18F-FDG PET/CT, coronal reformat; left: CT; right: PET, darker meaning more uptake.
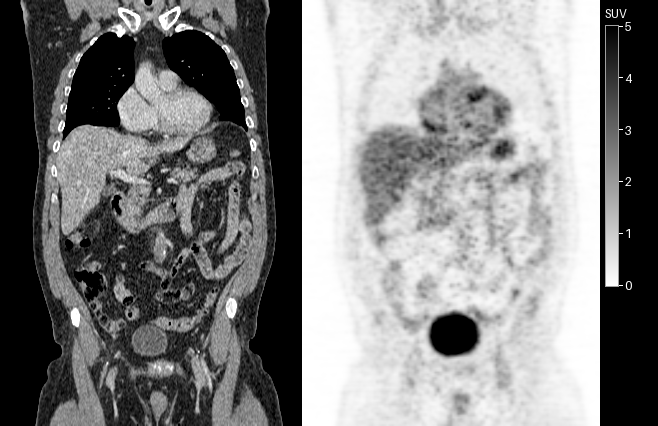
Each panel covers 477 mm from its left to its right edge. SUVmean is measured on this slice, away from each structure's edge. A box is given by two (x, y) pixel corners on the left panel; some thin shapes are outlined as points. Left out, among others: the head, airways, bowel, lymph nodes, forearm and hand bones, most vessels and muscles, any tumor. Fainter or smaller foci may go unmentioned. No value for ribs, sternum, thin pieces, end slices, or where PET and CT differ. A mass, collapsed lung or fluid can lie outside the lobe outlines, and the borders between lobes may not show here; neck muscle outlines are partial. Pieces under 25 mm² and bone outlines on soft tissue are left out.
The plane lies in the middle of the trunk.
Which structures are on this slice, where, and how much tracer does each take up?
The urinary bladder is at (133, 325)-(166, 354), peak over SUV 5, where the scale ends. The gallbladder is at (101, 184)-(114, 196). Liver (56, 126)-(189, 234): SUVmean about 2.6. The right lower lobe is at (63, 133)-(67, 136). The right middle lobe is at (63, 88)-(126, 132), SUVmean about 0.5, well below the liver. Left upper lobe, (162, 30)-(245, 128), SUVmean about 0.5, well below the liver. Right upper lobe, (71, 34)-(133, 89), SUVmean about 0.4, well below the liver. Pancreas, (126, 184)-(148, 215) and (170, 167)-(196, 181), SUVmean about 1.9, below the liver. Stomach, (186, 137)-(215, 162), SUVmean about 3.0, above the liver. The left thyroid lobe is at (147, 11)-(152, 18). The myocardium is at outline (176, 88) (195, 90) (210, 103) (212, 113) (205, 127) (191, 134) (170, 134) (159, 127) (157, 107) (163, 111) (169, 123) (175, 128) (193, 128) (204, 117) (205, 109) (198, 98) (191, 95) (183, 95) (175, 100) (168, 100) (165, 97) (167, 92), SUVmean about 2.7, similar to the liver. Right atrium (117, 86)-(154, 132): SUVmean about 2.3, similar to the liver. The left ventricle is at (157, 96)-(204, 128), SUVmean about 2.3, similar to the liver. Right ventricle at (151, 107)-(160, 128). Aorta (134, 64)-(161, 102) and (153, 233)-(165, 260): SUVmean about 2.0, below the liver. Left femoral artery at (200, 357)-(207, 374). Left femoral vein, (192, 357)-(202, 376), SUVmean about 1.6, below the liver. Right femoral vein at (108, 368)-(114, 380). The portal and splenic vein is at (109, 169)-(148, 183) and (166, 176)-(177, 183), SUVmean about 1.8, below the liver. Main pulmonary artery (158, 71)-(177, 91): SUVmean about 1.8, below the liver. Left iliopsoas, (211, 310)-(233, 363), SUVmean about 0.8. Right iliopsoas, (80, 325)-(97, 363), SUVmean about 0.6. The left ilium is at (225, 298)-(236, 316), SUVmean about 1.6. The left pubic bone near the pubic tubercle is at (169, 366)-(171, 369). Right ilium (70, 308)-(79, 326): SUVmean about 1.4. The left clavicle is at (159, 8)-(179, 29), SUVmean about 1.2. Right clavicle, (118, 8)-(139, 31), SUVmean about 1.2. The right ribs are at (109, 26)-(121, 33) and (90, 38)-(97, 44) and (76, 54)-(81, 61) and (68, 69)-(74, 76) and (65, 86)-(69, 95) and (61, 105)-(66, 113) and (58, 122)-(64, 130) and (53, 141)-(58, 151) and (51, 167)-(55, 175). The left ribs are at (176, 24)-(191, 31) and (206, 32)-(212, 38) and (222, 45)-(228, 52) and (230, 60)-(236, 68) and (237, 79)-(242, 87) and (241, 98)-(247, 106) and (245, 116)-(252, 127) and (250, 139)-(254, 149) and (253, 167)-(257, 175).
On PET there is increased uptake at (128, 313)-(175, 354), in or next to the urinary bladder (peak over SUV 5, where the scale ends).